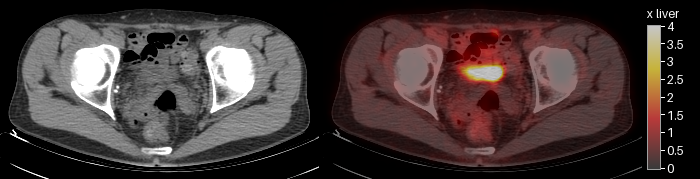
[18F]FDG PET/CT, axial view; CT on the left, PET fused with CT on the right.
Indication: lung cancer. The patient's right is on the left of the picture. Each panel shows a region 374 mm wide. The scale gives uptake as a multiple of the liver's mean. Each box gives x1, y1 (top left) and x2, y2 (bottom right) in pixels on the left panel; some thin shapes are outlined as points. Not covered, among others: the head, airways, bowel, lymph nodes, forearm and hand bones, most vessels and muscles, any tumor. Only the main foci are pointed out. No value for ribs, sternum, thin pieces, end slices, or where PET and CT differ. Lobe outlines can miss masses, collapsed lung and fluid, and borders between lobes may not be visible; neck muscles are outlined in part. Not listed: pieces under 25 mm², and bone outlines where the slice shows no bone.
The slice passes through the pelvis.
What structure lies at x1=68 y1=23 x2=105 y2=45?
Right iliopsoas muscle, about 0.4 x liver.
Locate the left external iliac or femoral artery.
At x1=209 y1=32 x2=217 y2=40.
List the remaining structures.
Left gluteus maximus: outline 290,96 293,99 289,115 282,125 235,138 202,151 183,151 191,140 219,121 237,112; about 0.2 x liver
Left gluteus minimus: x1=254 y1=43 x2=277 y2=94; about 0.3 x liver
Right pelvic bone around the acetabulum: x1=72 y1=45 x2=119 y2=117; about 0.3 x liver
Right gluteus maximus: outline 33,95 49,97 91,114 125,137 136,147 137,153 129,154 80,133 39,122 30,109; about 0.3 x liver
Left gluteus medius: x1=266 y1=43 x2=297 y2=100; about 0.3 x liver
Right external iliac or femoral artery: x1=103 y1=30 x2=111 y2=37
Right gluteus minimus: x1=46 y1=43 x2=70 y2=92; about 0.4 x liver
Left femur: x1=225 y1=58 x2=250 y2=81
Left external iliac or femoral vein: x1=200 y1=38 x2=211 y2=50
Right external iliac or femoral vein: x1=111 y1=35 x2=123 y2=47
Left iliopsoas muscle: x1=218 y1=26 x2=257 y2=47; about 0.4 x liver
Right gluteus medius: x1=22 y1=39 x2=49 y2=94; about 0.4 x liver
Left iliac bone and acetabulum: x1=207 y1=46 x2=253 y2=111; about 0.3 x liver
Coccyx or lowest sacrum: x1=144 y1=147 x2=171 y2=154
Right femur: x1=71 y1=55 x2=103 y2=84; about 0.2 x liver
There is also increased uptake at x1=138 y1=63 x2=180 y2=81 (peak above the display maximum of 4 x liver).